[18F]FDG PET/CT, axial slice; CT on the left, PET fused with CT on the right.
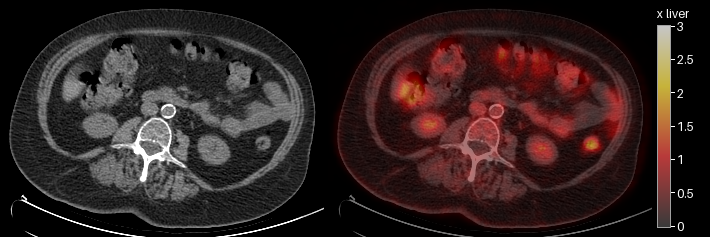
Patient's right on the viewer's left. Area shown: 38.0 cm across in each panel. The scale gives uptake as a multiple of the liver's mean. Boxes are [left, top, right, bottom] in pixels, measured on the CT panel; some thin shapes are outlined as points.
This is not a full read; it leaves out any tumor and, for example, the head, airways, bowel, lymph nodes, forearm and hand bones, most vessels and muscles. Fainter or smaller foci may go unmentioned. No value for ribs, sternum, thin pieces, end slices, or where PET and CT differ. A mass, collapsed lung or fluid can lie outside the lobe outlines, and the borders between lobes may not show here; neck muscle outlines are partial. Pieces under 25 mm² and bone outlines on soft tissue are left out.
The slice passes through the abdomen.
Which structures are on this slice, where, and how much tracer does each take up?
The left kidney is at [197, 135, 230, 163]. Right kidney: [82, 113, 117, 138]. Liver: [61, 66, 80, 102]. Aorta: [161, 104, 174, 117]. Inferior vena cava at [141, 102, 158, 115]. Left deep back muscles [150, 167, 194, 199]: mean uptake 0.3 times the liver's. Right deep back muscles [92, 152, 139, 189]: mean uptake 0.4 times the liver's. Left psoas [174, 132, 187, 159]: mean uptake 0.4 times the liver's. The right psoas is at [114, 118, 137, 141], mean uptake 0.4 times the liver's. Vertebra, outline 152,118 159,118 167,124 171,134 168,151 184,167 172,161 154,158 148,163 142,181 142,155 135,153 132,148 117,148 114,145 135,142 140,128, mean uptake 0.8 times the liver's.